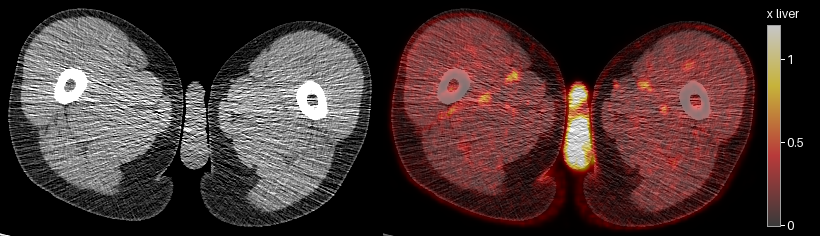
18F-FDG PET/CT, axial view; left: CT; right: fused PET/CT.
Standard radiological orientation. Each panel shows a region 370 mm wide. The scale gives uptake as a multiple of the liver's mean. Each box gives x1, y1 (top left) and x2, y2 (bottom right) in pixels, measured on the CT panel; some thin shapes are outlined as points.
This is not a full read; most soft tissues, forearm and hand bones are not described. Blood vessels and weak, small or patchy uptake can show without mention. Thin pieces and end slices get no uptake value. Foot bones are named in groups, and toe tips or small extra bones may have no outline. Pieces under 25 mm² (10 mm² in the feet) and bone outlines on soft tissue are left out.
Thighs.
[{"structure": "left gluteus maximus", "location": "x1=261 y1=144 x2=326 y2=202", "uptake": "about 0.2 x liver"}, {"structure": "right gluteus maximus", "location": "x1=47 y1=132 x2=114 y2=186", "uptake": "about 0.2 x liver"}, {"structure": "left femur", "location": "x1=296 y1=80 x2=327 y2=120", "uptake": "about 0.2 x liver"}, {"structure": "right femur", "location": "x1=53 y1=68 x2=87 y2=104", "uptake": "about 0.2 x liver"}]
A focus of increased uptake lies between the thighs, at x1=182 y1=115 x2=207 y2=168; peak above the display maximum of 1.2 x liver. Focal uptake between the thighs, at x1=187 y1=86 x2=203 y2=108: peak above the display maximum of 1.2 x liver.